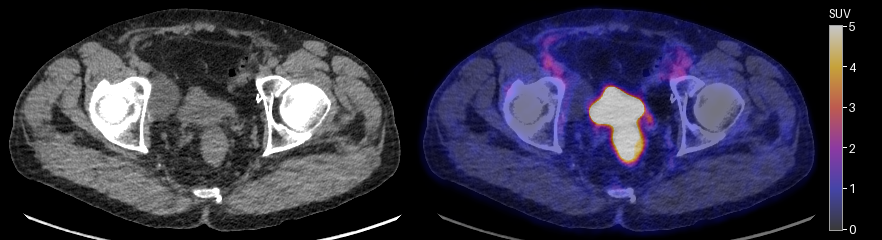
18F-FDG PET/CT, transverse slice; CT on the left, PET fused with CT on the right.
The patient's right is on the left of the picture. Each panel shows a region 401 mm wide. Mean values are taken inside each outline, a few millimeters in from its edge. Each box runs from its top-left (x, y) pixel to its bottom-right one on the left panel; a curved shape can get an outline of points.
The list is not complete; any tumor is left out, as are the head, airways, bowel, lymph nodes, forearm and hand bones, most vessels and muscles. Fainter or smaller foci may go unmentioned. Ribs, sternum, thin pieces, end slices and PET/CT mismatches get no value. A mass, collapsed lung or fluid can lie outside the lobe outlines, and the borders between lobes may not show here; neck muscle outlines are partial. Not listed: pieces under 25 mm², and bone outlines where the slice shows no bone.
Pelvis.
| Structure | Location | Uptake |
|---|---|---|
| urinary bladder | (178, 89) to (232, 123) | peak over SUV 5, where the scale ends |
| left external iliac or femoral artery | (268, 57) to (278, 67) | - |
| right external iliac or femoral artery | (129, 57) to (138, 67) | - |
| left external iliac or femoral vein | (259, 65) to (270, 75) | - |
| right external iliac or femoral vein | (137, 62) to (150, 74) | - |
| left gluteus maximus | (228, 150) to (376, 213) | SUVmean about 0.5 |
| right gluteus maximus | (39, 143) to (183, 213) | SUVmean about 0.5 |
| left gluteus medius | (356, 95) to (372, 123) and (351, 140) to (359, 146) | - |
| right gluteus medius | (23, 79) to (67, 143) | SUVmean about 0.5 |
| left gluteus minimus | (334, 82) to (351, 127) | SUVmean about 0.5 |
| right gluteus minimus | (62, 83) to (98, 136) | SUVmean about 0.6 |
| left iliopsoas | (279, 50) to (318, 78) | SUVmean about 0.7 |
| right iliopsoas | (86, 49) to (130, 79) | SUVmean about 0.6 |
| left hip bone around the acetabulum | (256, 76) to (310, 155) | SUVmean about 0.8 |
| right ilium and acetabulum | (91, 77) to (150, 152) | SUVmean about 0.6 |
| sacrum | (194, 188) to (220, 201) | - |
| left femur | (280, 82) to (329, 132) | SUVmean about 0.3 |
| right femur | (100, 97) to (124, 121) | - |
On PET there is increased uptake at (175, 87) to (229, 159), in or next to the urinary bladder (peak over SUV 5, where the scale ends).